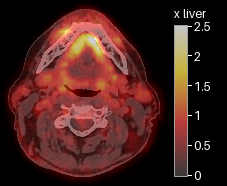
[18F]FDG PET/CT, axial view; PET fused with CT.
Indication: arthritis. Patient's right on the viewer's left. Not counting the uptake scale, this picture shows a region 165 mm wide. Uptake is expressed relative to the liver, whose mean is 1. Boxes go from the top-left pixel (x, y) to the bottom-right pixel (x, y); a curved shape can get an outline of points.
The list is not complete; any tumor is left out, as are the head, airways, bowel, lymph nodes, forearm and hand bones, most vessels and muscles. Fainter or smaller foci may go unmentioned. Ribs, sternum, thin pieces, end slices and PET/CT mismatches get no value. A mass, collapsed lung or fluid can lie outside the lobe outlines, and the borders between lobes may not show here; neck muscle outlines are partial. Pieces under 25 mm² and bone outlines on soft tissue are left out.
Level of the upper cervical spine.
[{"structure": "cervical vertebra", "location": "(55, 102) to (111, 141)", "uptake": "about 0.6 x liver"}]
There is a focus of increased uptake at the level of the upper neck, over 4 cm in front of the spine, near the midline (peak above the display maximum of 2.5 x liver), at (69, 34) to (103, 57). A focus of increased uptake lies at the level of the upper neck, over 4 cm in front of the spine, at (59, 28) to (69, 34); up to 1.9 x liver.